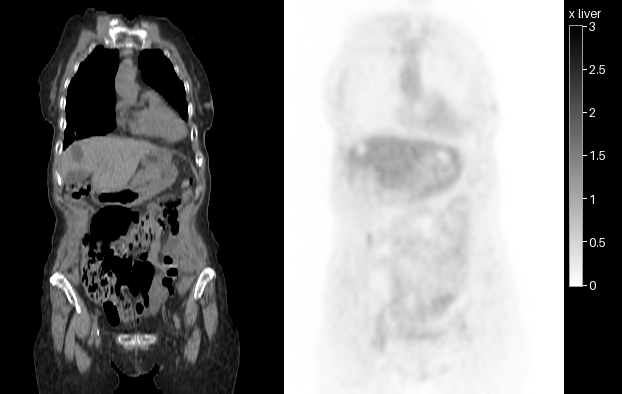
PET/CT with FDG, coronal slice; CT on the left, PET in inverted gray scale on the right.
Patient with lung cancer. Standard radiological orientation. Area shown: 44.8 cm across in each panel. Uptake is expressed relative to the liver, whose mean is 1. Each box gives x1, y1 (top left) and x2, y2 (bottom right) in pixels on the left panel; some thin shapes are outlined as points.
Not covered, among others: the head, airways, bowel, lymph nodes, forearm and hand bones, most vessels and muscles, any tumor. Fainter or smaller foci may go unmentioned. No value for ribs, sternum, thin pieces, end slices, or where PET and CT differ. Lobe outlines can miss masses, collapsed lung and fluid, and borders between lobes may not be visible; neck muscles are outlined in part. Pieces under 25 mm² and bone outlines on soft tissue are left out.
The plane lies in the front part of the trunk.
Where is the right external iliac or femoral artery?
At x1=89 y1=316 x2=97 y2=343.
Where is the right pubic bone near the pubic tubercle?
At x1=119 y1=335 x2=135 y2=343.
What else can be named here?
Right atrium: x1=116 y1=103 x2=124 y2=121
Left ribs: x1=164 y1=50 x2=169 y2=55 and x1=174 y1=66 x2=177 y2=71 and x1=185 y1=84 x2=188 y2=93 and x1=188 y1=103 x2=191 y2=118 and x1=191 y1=128 x2=196 y2=140 and x1=196 y1=153 x2=201 y2=162
Right iliopsoas: x1=74 y1=300 x2=90 y2=337; mean uptake 0.3 times the liver's
Pancreas: x1=132 y1=172 x2=149 y2=183; mean uptake 0.7 times the liver's
Gallbladder: x1=64 y1=169 x2=89 y2=183; mean uptake 0.6 times the liver's
Right lower lobe: x1=63 y1=141 x2=68 y2=146
Stomach: x1=96 y1=147 x2=176 y2=205; mean uptake 0.7 times the liver's
Left pubic bone near the pubic tubercle: x1=137 y1=335 x2=154 y2=343
Myocardium: x1=171 y1=119 x2=186 y2=137
Sternum: x1=111 y1=28 x2=145 y2=46
Left gluteus minimus: x1=205 y1=288 x2=209 y2=293
Left ilium: x1=195 y1=269 x2=213 y2=299; mean uptake 0.3 times the liver's
Right ribs: x1=89 y1=47 x2=94 y2=52 and x1=75 y1=66 x2=77 y2=71 and x1=65 y1=78 x2=69 y2=87 and x1=61 y1=97 x2=64 y2=108 and x1=60 y1=119 x2=65 y2=130 and x1=56 y1=141 x2=61 y2=152
Right femoral vein: x1=96 y1=335 x2=99 y2=343
Right ilium: outline 55,272 60,272 68,281 79,306 79,312 75,309 74,303 70,302 63,288 52,284 51,278; mean uptake 0.4 times the liver's
Left external iliac or femoral artery: x1=174 y1=316 x2=179 y2=327
Aorta: x1=116 y1=59 x2=136 y2=102; mean uptake 0.8 times the liver's
Right upper lobe: x1=67 y1=47 x2=116 y2=99; mean uptake 0.2 times the liver's
Liver: x1=60 y1=138 x2=156 y2=190; mean uptake on this slice 1.0 times the whole liver's mean
Right ventricle: x1=129 y1=94 x2=176 y2=140; mean uptake 0.6 times the liver's
Left iliopsoas: x1=185 y1=291 x2=197 y2=324
Right clavicle: x1=111 y1=22 x2=116 y2=27
Right middle lobe: x1=65 y1=97 x2=114 y2=143; mean uptake 0.2 times the liver's
Left upper lobe: x1=139 y1=50 x2=187 y2=118; mean uptake 0.2 times the liver's
Right gluteus minimus: x1=58 y1=291 x2=66 y2=312